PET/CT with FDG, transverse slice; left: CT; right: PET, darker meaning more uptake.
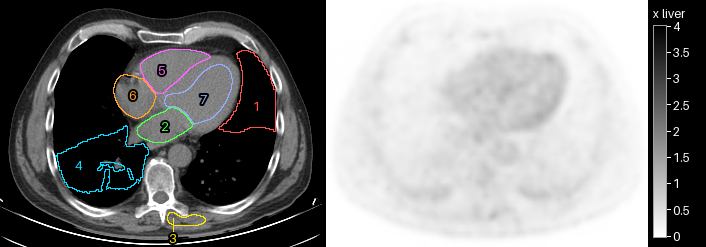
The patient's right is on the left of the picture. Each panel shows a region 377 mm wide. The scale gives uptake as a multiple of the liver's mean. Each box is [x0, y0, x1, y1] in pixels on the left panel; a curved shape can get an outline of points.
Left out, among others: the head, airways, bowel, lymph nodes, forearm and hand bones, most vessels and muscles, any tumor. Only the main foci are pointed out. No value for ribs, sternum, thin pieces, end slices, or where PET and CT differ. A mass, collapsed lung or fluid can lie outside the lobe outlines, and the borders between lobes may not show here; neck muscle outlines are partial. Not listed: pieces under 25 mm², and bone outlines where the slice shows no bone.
Chest.
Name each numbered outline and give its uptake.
1: upper lobe of the left lung, about 0.2 x liver
2: left atrium, about 0.8 x liver
3: left paraspinal muscles, about 0.5 x liver
4: lower lobe of the right lung, about 0.4 x liver
5: right ventricle, about 0.8 x liver
6: right atrium, about 0.8 x liver
7: left ventricle, about 0.8 x liver
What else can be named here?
Lower lobe of the left lung: [181, 128, 275, 189]; about 0.4 x liver
Middle lobe of the right lung: [54, 35, 131, 154]; about 0.2 x liver
Heart muscle: outline 212,57 226,57 236,64 240,72 240,87 228,116 214,128 198,130 193,125 210,120 226,103 233,83 230,69 222,63 210,65 186,89 166,92 191,68; about 0.9 x liver
Aorta: [168, 143, 191, 166]; about 0.8 x liver
Right paraspinal muscles: [117, 212, 158, 227]; about 0.5 x liver
Sternum: [138, 30, 184, 43]
Vertebrae (parts of two levels): [135, 161, 187, 217] and [159, 211, 165, 220]; about 0.7 x liver
Right ribs: [68, 33, 83, 49] and [48, 70, 58, 92] and [46, 111, 53, 130] and [47, 149, 57, 175] and [72, 201, 115, 216]
Left ribs: [243, 39, 257, 52] and [270, 69, 281, 92] and [276, 112, 283, 134] and [268, 153, 278, 175] and [210, 199, 252, 214]